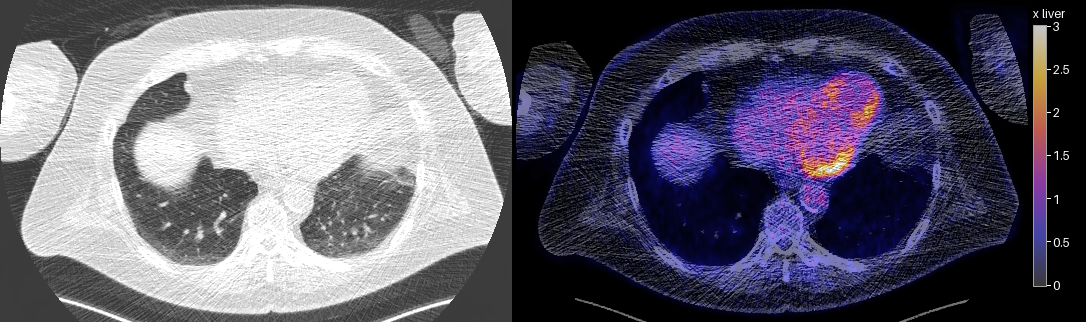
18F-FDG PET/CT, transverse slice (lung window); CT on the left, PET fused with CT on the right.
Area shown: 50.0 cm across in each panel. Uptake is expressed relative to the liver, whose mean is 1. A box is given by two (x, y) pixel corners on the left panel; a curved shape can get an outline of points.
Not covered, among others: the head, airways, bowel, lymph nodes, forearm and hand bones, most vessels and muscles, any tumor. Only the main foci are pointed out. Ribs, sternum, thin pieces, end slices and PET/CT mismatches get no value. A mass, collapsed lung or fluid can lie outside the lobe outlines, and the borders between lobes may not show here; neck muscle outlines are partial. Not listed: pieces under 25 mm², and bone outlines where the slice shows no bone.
Level of the lung bases and upper abdomen.
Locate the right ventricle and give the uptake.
At (239, 75)-(335, 140); mean uptake 0.9 times the liver's.
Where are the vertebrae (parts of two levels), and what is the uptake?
At (243, 202)-(301, 265) and (266, 260)-(272, 280); mean uptake 0.6 times the liver's.
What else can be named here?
Left lower lobe: (299, 156)-(413, 258); mean uptake 0.2 times the liver's
Right middle lobe: (126, 73)-(191, 130); mean uptake 0.2 times the liver's
Right lower lobe: (113, 125)-(255, 265); mean uptake 0.2 times the liver's
Left ventricle: (288, 84)-(362, 165); mean uptake 1.2 times the liver's
Right deep back muscles: (215, 258)-(264, 287); mean uptake 0.4 times the liver's
Myocardium: outline (336, 75) (353, 76) (367, 87) (370, 111) (358, 137) (338, 165) (322, 176) (300, 176) (279, 156) (277, 135) (309, 96); mean uptake 1.4 times the liver's
Right humerus: (1, 91)-(15, 115); mean uptake 0.3 times the liver's
Aorta: (282, 185)-(312, 213); mean uptake 0.9 times the liver's
Liver: (144, 136)-(189, 170)
Left deep back muscles: (274, 260)-(325, 287); mean uptake 0.4 times the liver's
Right atrium: (215, 109)-(270, 165); mean uptake 0.9 times the liver's
Right ribs: (141, 72)-(161, 86) and (105, 120)-(115, 143) and (113, 180)-(122, 205) and outline (245, 233) (249, 236) (249, 243) (239, 262) (215, 270) (218, 264) (237, 249) and (139, 247)-(171, 271)
Left ribs: (372, 68)-(389, 74) and (410, 102)-(423, 123) and (417, 163)-(424, 187) and (386, 219)-(411, 252) and outline (289, 233) (311, 253) (345, 263) (347, 269) (333, 270) (305, 262) (289, 245)